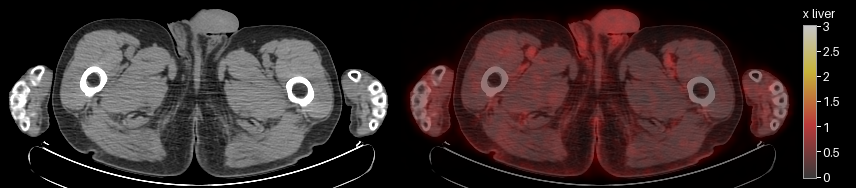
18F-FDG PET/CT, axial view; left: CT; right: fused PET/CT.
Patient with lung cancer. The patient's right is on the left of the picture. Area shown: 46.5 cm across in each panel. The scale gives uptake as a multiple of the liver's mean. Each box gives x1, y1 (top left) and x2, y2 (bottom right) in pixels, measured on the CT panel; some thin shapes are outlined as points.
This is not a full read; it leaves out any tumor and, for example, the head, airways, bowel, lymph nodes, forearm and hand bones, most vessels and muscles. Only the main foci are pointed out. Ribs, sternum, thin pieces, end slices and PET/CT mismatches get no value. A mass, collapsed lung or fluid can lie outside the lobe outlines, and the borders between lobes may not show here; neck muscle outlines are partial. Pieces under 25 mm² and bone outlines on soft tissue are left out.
Level of the upper thighs, below the pelvic bones.
The left gluteus maximus is at x1=229 y1=113 x2=304 y2=164, mean uptake 0.3 times the liver's. Right gluteus maximus x1=84 y1=110 x2=161 y2=158: mean uptake 0.4 times the liver's. Left femur, x1=286 y1=76 x2=313 y2=106, mean uptake 0.2 times the liver's. Right femur, x1=80 y1=66 x2=106 y2=96, mean uptake 0.2 times the liver's.